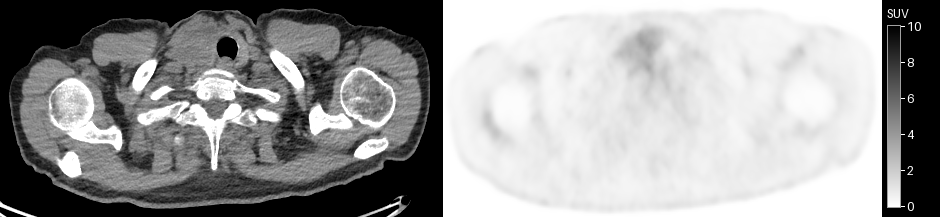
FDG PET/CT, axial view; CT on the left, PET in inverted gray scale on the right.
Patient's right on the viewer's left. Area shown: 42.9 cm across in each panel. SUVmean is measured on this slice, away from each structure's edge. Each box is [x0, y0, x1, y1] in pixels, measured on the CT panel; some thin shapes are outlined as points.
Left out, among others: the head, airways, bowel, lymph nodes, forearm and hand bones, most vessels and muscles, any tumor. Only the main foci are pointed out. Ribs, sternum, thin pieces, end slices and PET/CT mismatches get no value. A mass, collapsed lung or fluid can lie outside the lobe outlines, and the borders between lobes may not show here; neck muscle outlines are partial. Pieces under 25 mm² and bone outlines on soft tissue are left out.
Level of the thoracic inlet.
[{"structure": "left thyroid lobe", "location": "[235, 36, 248, 64]"}, {"structure": "right thyroid lobe", "location": "[206, 33, 219, 57]"}, {"structure": "left deep back muscles", "location": "[221, 125, 251, 163]", "uptake": "SUVmean 0.9"}, {"structure": "right deep back muscles", "location": "[178, 127, 208, 166]", "uptake": "SUVmean 0.9"}, {"structure": "left clavicle", "location": "[270, 50, 303, 91]", "uptake": "SUVmean 0.4"}, {"structure": "right clavicle", "location": "[133, 60, 154, 93]", "uptake": "SUVmean 0.5"}, {"structure": "left humerus", "location": "[340, 68, 395, 127]", "uptake": "SUVmean 0.3"}, {"structure": "right humerus", "location": "[48, 78, 94, 133]", "uptake": "SUVmean 0.2"}, {"structure": "left scapula", "location": "[309, 104, 354, 134] and [355, 138, 387, 158]", "uptake": "SUVmean 0.7"}, {"structure": "right scapula", "location": "[69, 120, 121, 148] and [57, 152, 80, 176]", "uptake": "SUVmean 0.7"}, {"structure": "vertebrae (parts of three levels)", "location": "[205, 69, 231, 77] and [197, 79, 234, 99] and outline 193,105 202,108 210,120 223,119 215,168 211,167 211,143 206,131 198,124 181,125 176,121 and [228, 105, 256, 126] and [224, 110, 237, 118]", "uptake": "SUVmean 1.4"}, {"structure": "right ribs", "location": "[151, 87, 171, 99] and [139, 101, 189, 124]"}, {"structure": "left ribs", "location": "[236, 82, 279, 101] and [253, 109, 278, 121]"}]
A focus of increased uptake lies in the lower neck, near the midline, next to the right thyroid lobe, at [195, 36, 208, 52]; peak SUV 3.8 in this picture.